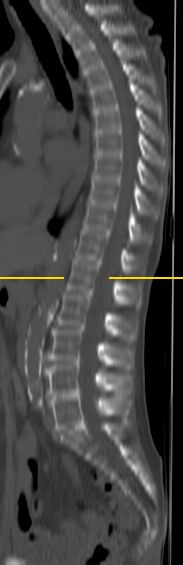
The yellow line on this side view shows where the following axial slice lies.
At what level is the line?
The line runs through the body of L1.
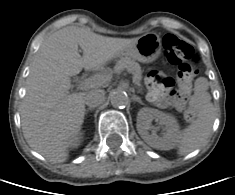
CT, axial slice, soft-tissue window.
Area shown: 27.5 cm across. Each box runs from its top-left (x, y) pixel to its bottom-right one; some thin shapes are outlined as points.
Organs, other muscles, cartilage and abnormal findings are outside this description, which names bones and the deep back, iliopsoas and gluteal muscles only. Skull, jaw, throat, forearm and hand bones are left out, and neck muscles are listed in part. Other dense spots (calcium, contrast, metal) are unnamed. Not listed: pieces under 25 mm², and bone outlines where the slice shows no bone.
On this slice:
L1: (94, 110) to (135, 159)
Left rib 8: (209, 71) to (213, 79)
Left rib 9: (214, 91) to (218, 99)
Left rib 10: (214, 119) to (218, 129)
Left rib 11: (186, 150) to (198, 158)
Left rib 12: (147, 152) to (158, 157)
Right rib 7: (32, 46) to (36, 51)
Right rib 8: (23, 67) to (28, 76)
Right rib 9: (19, 88) to (24, 96)
Right rib 10: (15, 113) to (19, 125)
Right rib 11: (32, 151) to (43, 159)
Right rib 12: (73, 157) to (83, 162)
Left paraspinal muscles: (123, 152) to (165, 173)
Right paraspinal muscles: (66, 159) to (112, 176)